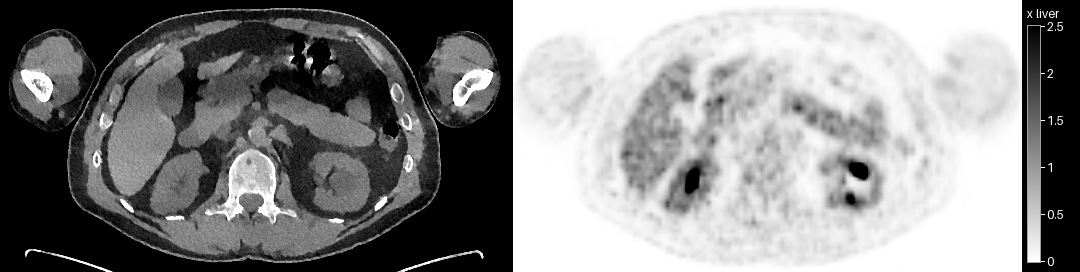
[18F]FDG PET/CT, axial slice; CT on the left, PET in inverted gray scale on the right.
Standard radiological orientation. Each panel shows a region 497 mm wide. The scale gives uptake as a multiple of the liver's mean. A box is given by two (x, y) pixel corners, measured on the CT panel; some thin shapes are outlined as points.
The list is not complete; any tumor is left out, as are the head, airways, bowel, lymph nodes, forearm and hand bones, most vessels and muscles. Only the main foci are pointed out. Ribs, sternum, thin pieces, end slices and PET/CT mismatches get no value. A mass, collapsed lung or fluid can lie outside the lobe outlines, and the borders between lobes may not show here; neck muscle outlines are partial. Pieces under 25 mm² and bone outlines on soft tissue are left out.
Abdomen.
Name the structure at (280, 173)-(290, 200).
Left psoas muscle.
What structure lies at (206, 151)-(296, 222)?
Vertebra, about 0.6 x liver.
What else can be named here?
IVC: (215, 126)-(230, 137)
Aorta: (248, 124)-(265, 145); about 0.7 x liver
Liver: (108, 49)-(182, 194) and (197, 52)-(239, 77); mean uptake on this slice 1.0 times the whole liver's mean
Gallbladder: (157, 77)-(182, 114); about 1.0 x liver
Right kidney: (151, 152)-(200, 213); about 1.4 x liver
Right ribs: (100, 113)-(110, 128) and (93, 152)-(99, 166) and (120, 199)-(132, 211) and (166, 216)-(182, 219)
Stomach with its contents: (208, 65)-(265, 99); about 0.6 x liver; in or next to it: up to 2.1 x liver
Right paraspinal muscles: (168, 218)-(246, 249); about 0.3 x liver
Left humerus: (453, 68)-(492, 107); about 0.3 x liver
Left paraspinal muscles: (257, 216)-(333, 251); about 0.2 x liver
Left ribs: (391, 84)-(403, 100) and (400, 115)-(410, 129) and (405, 155)-(412, 171) and (376, 196)-(386, 209) and (330, 218)-(343, 222)
Right humerus: (20, 69)-(51, 102); about 0.2 x liver
Left kidney: (314, 152)-(369, 211); about 1.8 x liver
Pancreas: (197, 88)-(247, 130); about 0.8 x liver
Right psoas muscle: (217, 175)-(222, 195)
Increased uptake in or close to the left kidney lies at (333, 194)-(343, 204) and (335, 161)-(355, 179); highest among them: peak above the display maximum of 2.5 x liver. Increased uptake in or close to the right kidney lies at (172, 166)-(187, 193); peak above the display maximum of 2.5 x liver.